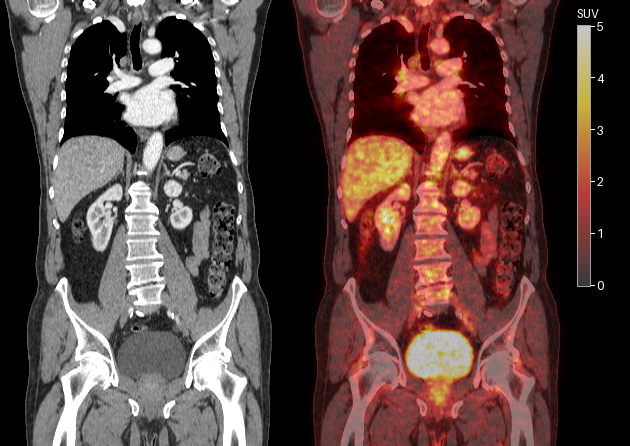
FDG PET/CT, coronal reformat; left: CT; right: fused PET/CT.
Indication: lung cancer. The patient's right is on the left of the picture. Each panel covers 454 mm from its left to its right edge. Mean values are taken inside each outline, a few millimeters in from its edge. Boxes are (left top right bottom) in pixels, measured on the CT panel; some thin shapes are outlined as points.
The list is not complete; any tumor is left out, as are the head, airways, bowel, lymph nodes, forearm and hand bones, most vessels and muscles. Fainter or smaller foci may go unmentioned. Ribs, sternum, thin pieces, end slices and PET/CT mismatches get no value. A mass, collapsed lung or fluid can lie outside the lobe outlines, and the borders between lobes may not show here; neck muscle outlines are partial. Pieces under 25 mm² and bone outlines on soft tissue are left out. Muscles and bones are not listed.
The plane lies in the middle of the trunk.
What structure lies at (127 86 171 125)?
Left atrium, SUVmean 2.2.
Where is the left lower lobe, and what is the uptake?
At (165 114 227 145); SUVmean 0.4.
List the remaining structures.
Left kidney: (170 206 191 229) and (163 180 181 196); SUVmean 2.7
Right middle lobe: (65 88 112 123); SUVmean 0.8
Right kidney: (87 184 121 250); SUVmean 2.9
Stomach: (167 146 184 160); SUVmean 3.6
Left adrenal gland: (162 165 171 175)
Right iliac vein: (119 296 132 325); SUVmean 2.0
Urinary bladder: (118 334 184 376); peak above SUV 5, the top of the scale
Pancreas: (178 171 189 181)
Right upper lobe: (66 21 126 96); SUVmean 0.6
Right lower lobe: (61 103 135 153); SUVmean 0.6
Pulmonary artery: (109 73 139 91) and (149 62 167 76); SUVmean 2.1
Aorta: (143 133 162 171) and (143 39 161 53); SUVmean 2.3
Left upper lobe: (155 17 218 119); SUVmean 0.6
Liver: (54 137 123 222); SUVmean 3.0
Portal and splenic vein: (174 171 179 175)
Right adrenal gland: (115 165 123 179)
Left iliac vein: (160 292 173 310) and (179 322 187 334); SUVmean 1.8
On PET there is increased uptake at (93 210 99 216) and (96 217 104 222), in or next to the right kidney (brightest of these: peak above SUV 5, the top of the scale).